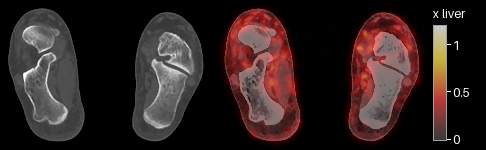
PET/CT with FDG, transverse slice (bone window); CT on the left, PET fused with CT on the right.
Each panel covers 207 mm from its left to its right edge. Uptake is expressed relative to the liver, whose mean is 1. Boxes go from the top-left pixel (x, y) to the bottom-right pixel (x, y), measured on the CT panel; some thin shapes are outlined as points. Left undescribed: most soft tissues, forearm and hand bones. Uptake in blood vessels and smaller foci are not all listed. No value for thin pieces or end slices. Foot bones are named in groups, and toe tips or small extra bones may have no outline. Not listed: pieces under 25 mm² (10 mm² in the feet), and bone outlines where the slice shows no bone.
The slice passes through the ankles or feet.
Outlined structures:
Left tarsal bones: (144, 31) to (193, 128); mean uptake 0.1 times the liver's
Right tarsal bones: (21, 23) to (67, 124); mean uptake 0.1 times the liver's